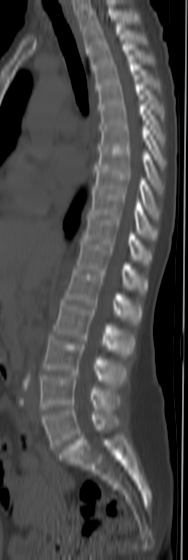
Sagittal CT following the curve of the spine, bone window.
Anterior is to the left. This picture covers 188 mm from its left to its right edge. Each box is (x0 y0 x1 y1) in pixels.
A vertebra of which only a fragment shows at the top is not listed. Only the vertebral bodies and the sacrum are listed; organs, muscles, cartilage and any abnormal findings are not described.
The C7 vertebra is at (73 0 89 11) (cut by the top edge). The T1 vertebra is at (79 13 98 29). T2 at (83 30 104 45). The T3 vertebra is at (89 48 111 64). The T4 vertebra is at (95 65 118 85). T5: (99 85 122 104). T6 at (100 105 126 124). The T7 vertebra is at (101 128 128 149). The T8 vertebra is at (99 150 129 170). T9 at (95 170 127 194). T10 at (93 195 123 219). T11 at (85 220 116 244). The T12 vertebra is at (78 245 109 270). L1 at (66 273 101 304). L2 at (56 305 92 336). L3: (43 340 82 370). L4 at (40 375 75 404). L5 at (42 410 78 444). Sacrum and coccyx: (59 435 153 549).